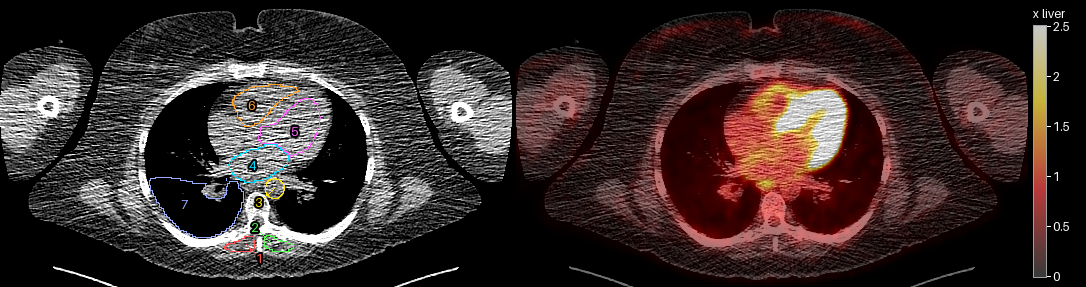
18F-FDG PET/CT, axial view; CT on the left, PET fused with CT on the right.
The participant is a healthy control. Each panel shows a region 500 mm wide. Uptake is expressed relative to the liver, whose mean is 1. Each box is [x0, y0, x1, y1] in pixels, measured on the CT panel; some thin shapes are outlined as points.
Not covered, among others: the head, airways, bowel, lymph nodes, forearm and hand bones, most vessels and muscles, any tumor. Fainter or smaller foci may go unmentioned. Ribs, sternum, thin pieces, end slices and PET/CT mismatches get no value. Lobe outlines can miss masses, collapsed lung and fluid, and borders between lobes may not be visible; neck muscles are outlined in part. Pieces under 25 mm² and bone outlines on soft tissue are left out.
The slice passes through the chest.
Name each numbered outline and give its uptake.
1: right paraspinal muscles, about 0.3 x liver
2: left paraspinal muscles, about 0.4 x liver
3: aorta, about 0.9 x liver
4: left atrium, about 1.0 x liver
5: left ventricle, about 2.4 x liver
6: right ventricle, about 1.3 x liver
7: lower lobe of the right lung, about 0.4 x liver
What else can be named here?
Lower lobe of the left lung: [278, 160, 366, 233]; about 0.4 x liver
Middle lobe of the right lung: [144, 83, 226, 182]; about 0.3 x liver
Upper lobe of the left lung: [305, 89, 366, 171]; about 0.3 x liver
Heart muscle: outline 300,90 313,90 325,98 330,109 330,123 319,151 308,160 295,162 291,156 307,150 320,128 320,109 314,99 300,98 276,122 260,123 280,101; above the display maximum of 2.5 x liver
Right atrium: [208, 112, 245, 155]; about 0.9 x liver
Left humerus: [451, 101, 473, 121]; about 0.3 x liver
Right humerus: [37, 95, 59, 116]; about 0.3 x liver
Sternum: [233, 65, 265, 77]
Vertebrae (parts of two levels): outline 255,192 265,196 270,207 267,220 280,227 285,239 266,231 262,234 248,232 232,240 235,230 248,225 246,203 249,195 and [257, 236, 260, 249]; about 0.8 x liver
Right ribs: [140, 133, 146, 149] and [140, 172, 148, 197] and outline 164,223 195,240 215,238 238,228 230,239 223,242 192,246 181,242
Left ribs: [312, 76, 340, 94] and [360, 116, 368, 134] and [366, 158, 373, 180] and outline 354,212 350,222 339,234 323,242 304,242 287,237 275,224 303,235 319,235 333,229